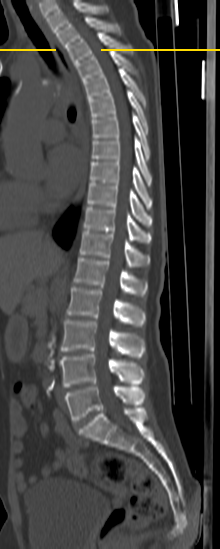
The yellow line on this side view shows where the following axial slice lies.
The line runs through the body of T3.
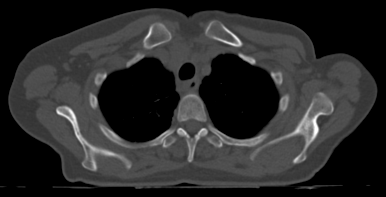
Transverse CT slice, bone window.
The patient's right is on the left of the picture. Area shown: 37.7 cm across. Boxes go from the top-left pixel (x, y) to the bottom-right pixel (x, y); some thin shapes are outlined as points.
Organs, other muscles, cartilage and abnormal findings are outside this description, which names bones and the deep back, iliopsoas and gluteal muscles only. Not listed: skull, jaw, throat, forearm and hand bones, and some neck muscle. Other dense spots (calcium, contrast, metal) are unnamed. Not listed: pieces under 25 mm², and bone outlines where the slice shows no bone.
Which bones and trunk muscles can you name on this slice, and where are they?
Labeled structures:
- T3: (177, 95) to (205, 120) and (186, 135) to (202, 162)
- Part of T4: (208, 136) to (221, 146) and (163, 136) to (174, 146) and (177, 127) to (188, 137) and (195, 129) to (207, 135)
- Left rib 1: (238, 53) to (254, 63)
- Left rib 2: (271, 72) to (281, 85)
- Left rib 3: (279, 95) to (287, 111)
- Left rib 4: outline (208, 126) (234, 139) (250, 139) (255, 136) (267, 135) (254, 145) (234, 145) (223, 142)
- Right rib 1: (126, 53) to (144, 66)
- Right rib 2: (95, 73) to (105, 86)
- Right rib 3: (91, 93) to (97, 109)
- Right rib 4: outline (100, 124) (132, 146) (148, 143) (164, 132) (174, 130) (161, 143) (129, 148) (111, 140) (100, 128)
- Left clavicle: (206, 22) to (243, 48)
- Right clavicle: (141, 22) to (171, 49)
- Left scapula: outline (318, 92) (332, 101) (333, 110) (317, 118) (317, 138) (308, 147) (305, 158) (294, 162) (304, 147) (304, 138) (301, 135) (285, 136) (295, 128) (297, 120)
- Right scapula: outline (61, 105) (73, 109) (81, 132) (89, 141) (122, 154) (129, 166) (116, 156) (99, 154) (95, 158) (95, 169) (85, 167) (82, 164) (84, 151) (70, 122) (56, 112)
- Left paraspinal muscles: (197, 141) to (222, 160)
- Right paraspinal muscles: (160, 139) to (187, 160)